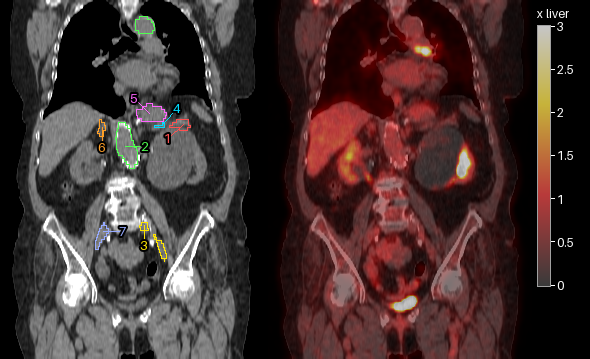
FDG PET/CT, coronal slice; CT on the left, PET fused with CT on the right.
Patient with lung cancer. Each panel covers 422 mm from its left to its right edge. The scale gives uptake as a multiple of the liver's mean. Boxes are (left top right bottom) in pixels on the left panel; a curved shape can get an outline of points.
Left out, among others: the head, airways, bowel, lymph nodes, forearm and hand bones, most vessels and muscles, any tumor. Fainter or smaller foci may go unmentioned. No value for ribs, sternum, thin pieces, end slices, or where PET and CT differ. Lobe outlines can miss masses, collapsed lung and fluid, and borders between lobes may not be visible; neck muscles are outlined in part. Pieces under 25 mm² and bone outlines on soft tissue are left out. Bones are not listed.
The plane lies in the middle of the trunk.
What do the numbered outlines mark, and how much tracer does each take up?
1: pancreas, mean uptake 0.3 times the liver's
2: aorta, mean uptake 0.8 times the liver's
3: left iliac vein
4: portal and splenic vein
5: stomach, mean uptake 0.8 times the liver's
6: right adrenal gland
7: right iliac vein
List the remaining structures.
Left adrenal gland: (137 125 144 136)
Urinary bladder: (116 297 147 311); peak above 3 times the liver's mean, the top of the scale
Left kidney: (176 134 205 183); mean uptake 1.2 times the liver's
Right kidney: (69 140 94 183); mean uptake 1.5 times the liver's
Liver: (39 103 103 177); here 1.1 times the whole liver's mean
Left lower lobe: (173 78 211 108); mean uptake 0.2 times the liver's
Right lower lobe: (44 59 124 118); mean uptake 0.3 times the liver's
Right middle lobe: (76 59 91 68)
Left upper lobe: (141 0 204 80); mean uptake 0.3 times the liver's
Right upper lobe: (59 0 120 61); mean uptake 0.2 times the liver's
Spleen: (191 103 211 121)
Myocardium: (156 69 174 90)
Left atrium: (118 59 154 86); mean uptake 0.8 times the liver's
Left iliac artery: (142 215 150 224)
Inferior vena cava: (115 84 123 93)
Pulmonary artery: (143 37 158 52)
Left gluteus medius: (208 231 222 274); mean uptake 0.3 times the liver's
Right gluteus medius: (39 237 51 283); mean uptake 0.4 times the liver's
Left gluteus minimus: (196 240 210 280); mean uptake 0.3 times the liver's
Right gluteus minimus: (48 240 63 289); mean uptake 0.4 times the liver's
Left iliopsoas: outline 147,194 158,203 161,211 164,212 167,227 171,231 175,231 177,237 184,233 191,222 195,222 190,239 187,240 183,249 175,256 170,267 167,261 166,243 154,221 153,215 149,211 146,199 and (188 290 200 314); mean uptake 0.3 times the liver's
Right iliopsoas: (64 200 101 264) and (64 309 73 324); mean uptake 0.4 times the liver's
On PET there is increased uptake at (125 297 148 311), in or next to the urinary bladder (peak above 3 times the liver's mean, the top of the scale). On PET there is increased uptake at (189 150 202 177), in or next to the left kidney (peak above 3 times the liver's mean, the top of the scale). On PET there is increased uptake at (79 153 82 158), in or next to the right kidney (peak uptake 2.3 times the liver's mean).
A focus of increased uptake lies at the edge of the pulmonary artery, at (148 47 164 55); peak above 3 times the liver's mean, the top of the scale.